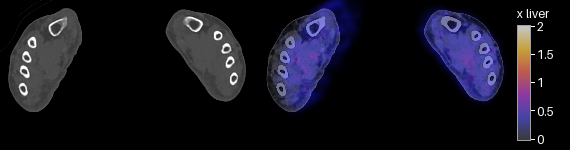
FDG PET/CT, axial view (bone window); left: CT; right: fused PET/CT.
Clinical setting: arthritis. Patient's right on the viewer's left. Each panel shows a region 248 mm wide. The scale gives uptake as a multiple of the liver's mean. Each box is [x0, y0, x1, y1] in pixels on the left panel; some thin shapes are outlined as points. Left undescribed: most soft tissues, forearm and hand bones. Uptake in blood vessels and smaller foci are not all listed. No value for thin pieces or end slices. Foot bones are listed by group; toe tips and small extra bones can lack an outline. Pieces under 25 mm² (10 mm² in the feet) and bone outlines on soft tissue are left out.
The slice passes through the ankles or feet.
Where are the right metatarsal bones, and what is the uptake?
At [18, 36, 37, 95] and [48, 16, 68, 35]; mean uptake 0.2 times the liver's.
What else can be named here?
Left metatarsal bones: outline 215,30 220,31 223,39 231,45 231,53 234,57 232,69 237,73 235,84 230,84 230,70 226,67 226,56 221,52 221,42 213,38 and [183, 16, 203, 32]; mean uptake 0.2 times the liver's